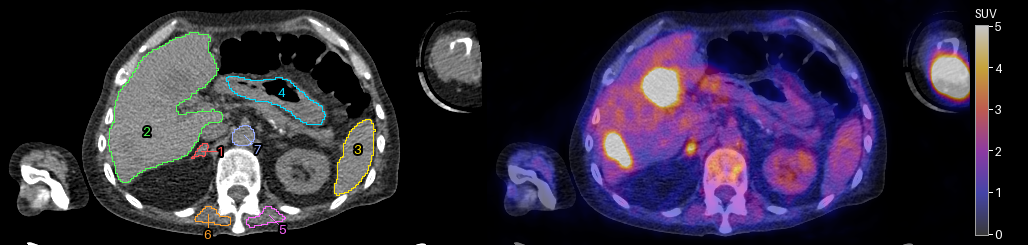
PET/CT with FDG, transverse slice; left: CT; right: fused PET/CT.
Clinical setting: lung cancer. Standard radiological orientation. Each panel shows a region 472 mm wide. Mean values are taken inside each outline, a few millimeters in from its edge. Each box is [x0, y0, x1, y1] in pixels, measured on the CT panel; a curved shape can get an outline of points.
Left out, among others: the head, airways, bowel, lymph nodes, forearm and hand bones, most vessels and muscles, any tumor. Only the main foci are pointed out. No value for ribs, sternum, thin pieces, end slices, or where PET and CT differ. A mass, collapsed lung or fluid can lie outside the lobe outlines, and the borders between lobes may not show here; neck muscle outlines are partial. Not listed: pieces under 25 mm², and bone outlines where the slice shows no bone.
The slice passes through the abdomen.
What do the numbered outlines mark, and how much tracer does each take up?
1: right adrenal
2: liver, mean SUV 2.1 away from the foci
3: spleen, mean SUV 2.0
4: stomach with its contents, mean SUV 1.2
5: left paraspinal muscles, mean SUV 1.6
6: right paraspinal muscles, mean SUV 1.5
7: aorta, mean SUV 1.8
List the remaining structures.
Left adrenal: [269, 134, 278, 138]
Left kidney: [275, 148, 328, 193]; mean SUV 2.3
Pancreas: outline 255,102 270,103 291,122 306,129 330,129 330,141 322,141 312,136 310,131 295,131 287,125 282,127 257,110 252,105; mean SUV 1.8
IVC: [202, 123, 227, 139]; mean SUV 1.9
Portal or splenic vein: [199, 103, 214, 110] and [269, 120, 284, 133]
Left humerus: [450, 38, 471, 70]; mean SUV 1.0
Right humerus: outline 24,165 46,171 59,183 67,198 66,206 60,207 55,203 43,182 28,183 21,171; mean SUV 0.5
Vertebrae (parts of two levels): [217, 148, 259, 215] and [232, 203, 250, 232] and [226, 205, 234, 212]; mean SUV 2.7
Right ribs: [115, 64, 133, 84] and [106, 108, 111, 122] and [98, 136, 105, 150] and [105, 163, 114, 182] and [126, 194, 141, 207] and [175, 208, 193, 216]
Left ribs: [358, 61, 368, 78] and [376, 105, 382, 118] and [377, 136, 384, 150] and [365, 169, 375, 187] and [331, 194, 345, 207] and [281, 206, 299, 213]
Focal uptake in the liver, at [154, 67, 192, 106]: peak above the display maximum of SUV 5. Focal uptake in the left arm or shoulder, at [444, 56, 482, 98]: peak above the display maximum of SUV 5. There is a focus of increased uptake in the liver (peak above the display maximum of SUV 5), at [117, 133, 143, 167].